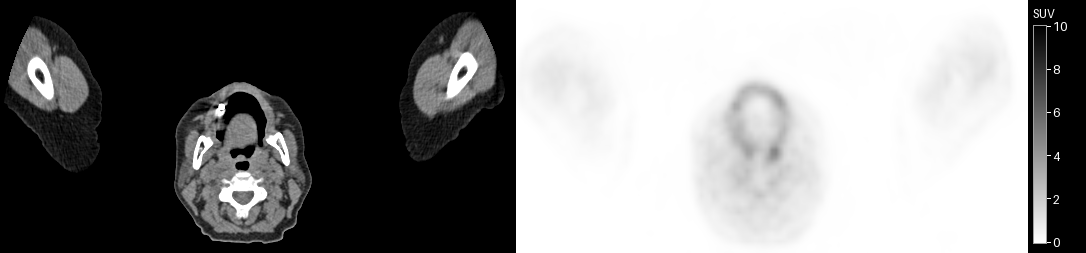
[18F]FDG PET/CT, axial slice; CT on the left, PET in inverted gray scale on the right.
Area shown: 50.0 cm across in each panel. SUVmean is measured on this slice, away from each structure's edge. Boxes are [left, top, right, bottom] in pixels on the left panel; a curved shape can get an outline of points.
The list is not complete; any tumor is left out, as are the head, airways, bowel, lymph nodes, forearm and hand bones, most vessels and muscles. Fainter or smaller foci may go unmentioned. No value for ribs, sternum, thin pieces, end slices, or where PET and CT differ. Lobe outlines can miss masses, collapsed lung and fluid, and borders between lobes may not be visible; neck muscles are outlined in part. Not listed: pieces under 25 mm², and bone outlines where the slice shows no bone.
Level of the upper cervical spine.
The left humerus is at [447, 52, 477, 98], mean SUV 1.0. The right humerus is at [27, 57, 53, 100], mean SUV 0.9. Cervical vertebrae (parts of two levels) at [237, 171, 250, 177] and [220, 178, 267, 217].
A focus of increased uptake lies at the level of the upper neck, left of the midline, in front of the spine, at [253, 146, 262, 159]; SUV up to 4.7 here.